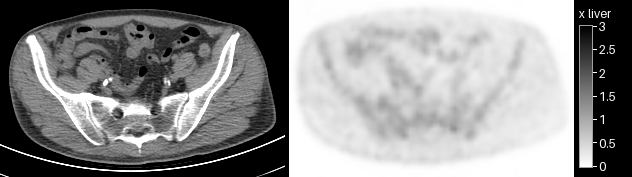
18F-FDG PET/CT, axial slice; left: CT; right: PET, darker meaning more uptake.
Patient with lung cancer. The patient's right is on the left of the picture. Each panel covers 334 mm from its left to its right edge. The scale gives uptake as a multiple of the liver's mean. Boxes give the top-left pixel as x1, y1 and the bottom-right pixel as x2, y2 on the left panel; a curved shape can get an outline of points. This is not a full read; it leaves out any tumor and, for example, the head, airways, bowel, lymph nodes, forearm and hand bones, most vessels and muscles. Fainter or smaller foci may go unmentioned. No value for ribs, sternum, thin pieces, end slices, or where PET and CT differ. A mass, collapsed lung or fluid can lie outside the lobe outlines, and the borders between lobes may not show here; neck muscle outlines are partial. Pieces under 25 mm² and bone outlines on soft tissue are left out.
Pelvic level.
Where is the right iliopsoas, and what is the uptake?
At x1=47 y1=57 x2=100 y2=92; mean uptake 0.4 times the liver's.
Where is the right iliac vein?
At x1=99 y1=72 x2=106 y2=79.
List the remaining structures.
Right gluteus medius: outline 15,66 20,68 25,78 43,96 66,113 69,122 34,112 26,106 13,83 12,72; mean uptake 0.4 times the liver's
Right ilium: outline 28,36 34,36 43,54 50,79 68,93 86,94 85,104 89,115 98,126 100,144 92,143 80,132 62,103 41,83 26,42; mean uptake 0.8 times the liver's
Left ilium: outline 235,33 238,33 238,37 227,77 209,99 193,129 179,140 178,120 188,101 188,95 214,75 222,53; mean uptake 0.7 times the liver's
Right gluteus maximus: outline 34,115 64,126 99,151 80,151 52,139 37,127 32,119; mean uptake 0.3 times the liver's
Sacrum: x1=86 y1=94 x2=186 y2=147; mean uptake 0.9 times the liver's
Left gluteus minimus: outline 239,41 249,47 241,72 230,86 217,93 230,73 235,46; mean uptake 0.3 times the liver's
Left iliopsoas: outline 224,33 228,33 229,38 211,78 198,88 190,88 183,77 174,73 175,58 181,54 190,54 198,69 212,57 215,46; mean uptake 0.3 times the liver's
Right iliac artery: x1=100 y1=64 x2=105 y2=69
Left gluteus maximus: x1=182 y1=108 x2=251 y2=149; mean uptake 0.3 times the liver's
Left gluteus medius: outline 250,49 255,53 261,69 261,78 255,93 249,100 204,119 209,107 243,75; mean uptake 0.3 times the liver's
Left iliac vein: x1=169 y1=74 x2=177 y2=82
Right gluteus minimus: outline 25,50 30,57 36,78 49,95 38,90 28,80 22,59
Left deep back muscles: x1=145 y1=140 x2=168 y2=154; mean uptake 0.4 times the liver's
Right deep back muscles: x1=109 y1=141 x2=135 y2=155; mean uptake 0.4 times the liver's